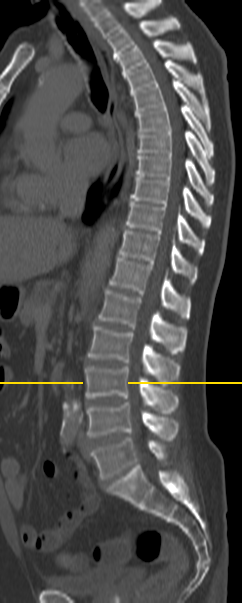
The yellow line on this side view shows where the following axial slice lies.
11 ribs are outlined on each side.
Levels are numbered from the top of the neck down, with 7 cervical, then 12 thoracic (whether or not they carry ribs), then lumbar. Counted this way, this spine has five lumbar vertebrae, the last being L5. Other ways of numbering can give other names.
Level: L3.
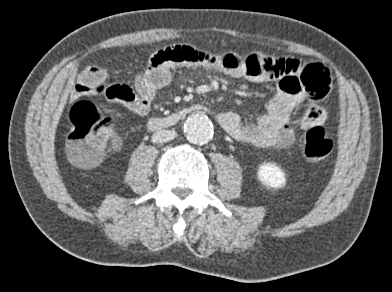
Axial CT, soft-tissue window.
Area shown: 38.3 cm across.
Body composition at L3:
Skeletal muscle: 166 cm², mean density 36 HU
Subcutaneous fat: 198 cm²
Visceral fat: 204 cm²